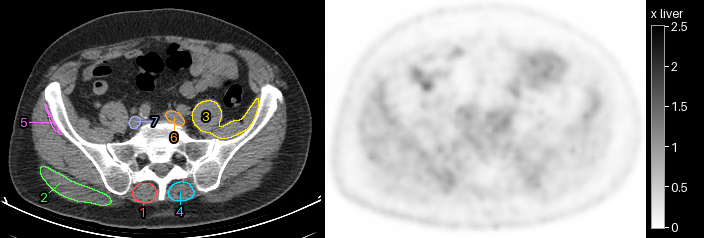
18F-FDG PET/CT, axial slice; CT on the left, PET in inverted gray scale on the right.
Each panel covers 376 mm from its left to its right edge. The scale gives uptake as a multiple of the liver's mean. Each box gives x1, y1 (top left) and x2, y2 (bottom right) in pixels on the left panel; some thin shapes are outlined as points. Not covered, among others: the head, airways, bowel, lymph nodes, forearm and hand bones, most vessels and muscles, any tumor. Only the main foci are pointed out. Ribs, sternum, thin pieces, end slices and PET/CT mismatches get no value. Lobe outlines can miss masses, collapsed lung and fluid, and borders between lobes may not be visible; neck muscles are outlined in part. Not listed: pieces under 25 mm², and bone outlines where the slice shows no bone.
The slice passes through the pelvis.
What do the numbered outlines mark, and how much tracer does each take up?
1: right paraspinal muscles, about 0.4 x liver
2: right gluteus maximus, about 0.3 x liver
3: left iliopsoas muscle, about 0.3 x liver
4: left paraspinal muscles, about 0.3 x liver
5: right gluteus minimus
6: left iliac vein
7: right iliac vein
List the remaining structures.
Left iliac artery: x1=177 y1=105 x2=189 y2=115
Right iliac artery: x1=139 y1=103 x2=148 y2=116
Left gluteus maximus: x1=217 y1=163 x2=269 y2=198; about 0.3 x liver
Left gluteus medius: outline 278,109 283,110 285,120 278,147 241,173 228,175 226,170 231,161 267,127; about 0.3 x liver
Right gluteus medius: x1=32 y1=114 x2=98 y2=181; about 0.5 x liver
Right iliopsoas muscle: x1=65 y1=103 x2=127 y2=142; about 0.4 x liver
Left iliac bone: outline 268,85 281,94 275,110 265,124 227,161 218,185 208,191 199,190 193,176 195,167 211,154 216,140 232,140 250,127 259,109 262,89; about 0.6 x liver
Right iliac bone: outline 52,83 59,86 61,101 73,129 86,141 104,145 110,158 128,172 130,184 125,193 111,192 93,162 56,124 45,98 45,89; about 0.7 x liver
Sacrum: x1=107 y1=124 x2=213 y2=198; about 0.6 x liver